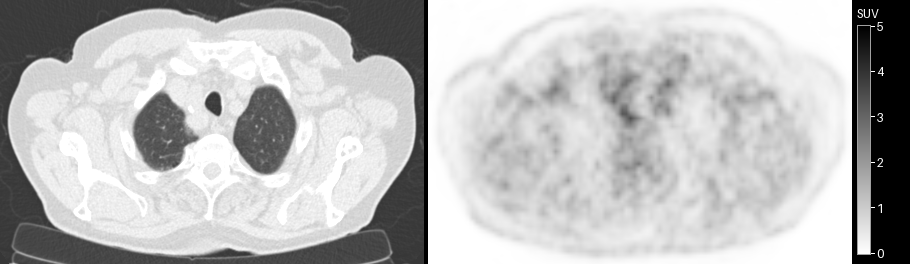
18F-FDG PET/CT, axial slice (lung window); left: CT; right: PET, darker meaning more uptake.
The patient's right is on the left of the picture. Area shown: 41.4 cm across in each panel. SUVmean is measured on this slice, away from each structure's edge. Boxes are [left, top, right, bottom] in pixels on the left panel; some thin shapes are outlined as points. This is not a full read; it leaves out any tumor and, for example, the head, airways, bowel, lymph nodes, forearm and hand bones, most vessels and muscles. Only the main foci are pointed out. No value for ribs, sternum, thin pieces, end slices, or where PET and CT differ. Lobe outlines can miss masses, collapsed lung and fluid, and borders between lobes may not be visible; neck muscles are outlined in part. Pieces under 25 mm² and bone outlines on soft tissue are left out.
Lower neck and top of the chest.
Structures:
Left upper lobe: [233, 86, 295, 173]; SUVmean about 0.7
Right upper lobe: [133, 92, 197, 171]; SUVmean about 0.7
Left deep back muscles: [218, 186, 252, 218]; SUVmean about 0.8
Right deep back muscles: [169, 185, 205, 215]; SUVmean about 1.0
Left clavicle: [231, 60, 255, 78]; SUVmean about 1.4
Right clavicle: [170, 57, 195, 74]; SUVmean about 1.5
Left scapula: outline 344,136 356,138 362,150 342,164 339,179 331,191 331,202 343,213 341,218 329,225 323,197 315,191 311,194 303,189 288,204 285,222 281,222 278,213 285,198 302,189 305,183 313,190 318,187 330,171 336,146; SUVmean about 0.9
Right scapula: outline 71,131 84,139 97,168 137,196 143,212 122,188 99,180 87,191 89,219 75,214 74,210 84,195 78,179 78,163 60,149 63,134; SUVmean about 1.2
Sternum: [188, 41, 246, 66]
Vertebrae (parts of two levels): [195, 134, 231, 148] and outline 199,152 226,152 229,173 245,180 245,184 230,182 218,192 212,200 211,218 206,218 209,211 206,192 191,179 178,181 178,177 195,165; SUVmean about 1.4
Right ribs: outline 158,71 162,72 165,79 163,84 143,103 142,107 136,108 136,99 139,94 149,90 152,85 152,77 and [121, 132, 134, 158] and [178, 150, 192, 168] and [136, 172, 158, 182]
Left ribs: [261, 62, 289, 98] and [296, 122, 311, 151] and [231, 153, 251, 174] and [253, 174, 288, 185]